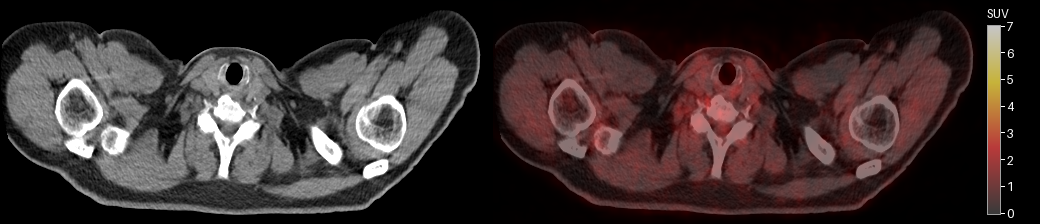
FDG PET/CT, transverse slice; CT on the left, PET fused with CT on the right.
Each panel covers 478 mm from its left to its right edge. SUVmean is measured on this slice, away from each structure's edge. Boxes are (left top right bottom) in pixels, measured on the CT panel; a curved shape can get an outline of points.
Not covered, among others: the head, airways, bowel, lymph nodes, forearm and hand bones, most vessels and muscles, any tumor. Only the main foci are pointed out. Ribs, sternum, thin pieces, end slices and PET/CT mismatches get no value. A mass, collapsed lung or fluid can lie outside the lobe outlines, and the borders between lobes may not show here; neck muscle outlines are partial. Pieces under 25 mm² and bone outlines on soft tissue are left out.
The slice passes through the lower neck.
Structures:
Left thyroid lobe: (250 77 260 94)
Right thyroid lobe: (205 71 218 92)
Left deep back muscles (part): (234 143 265 179); SUVmean 1.0
Right deep back muscles (part): (186 135 214 173); SUVmean 0.9
Left clavicle: (313 128 343 163); SUVmean 0.5
Right clavicle: (101 126 128 153); SUVmean 1.0
Left humerus: (356 94 405 152); SUVmean 0.5
Right humerus: (56 78 102 136); SUVmean 0.7
Left scapula: (364 158 388 177); SUVmean 0.6
Right scapula: (66 134 93 156); SUVmean 0.4
Cervical vertebrae (parts of two levels): (214 95 245 120) and (201 101 211 113) and (249 106 256 117) and outline 203,114 207,114 220,134 228,138 249,120 259,124 250,136 237,141 228,161 227,176 218,174 220,146 214,130 201,128 198,117; SUVmean 1.3